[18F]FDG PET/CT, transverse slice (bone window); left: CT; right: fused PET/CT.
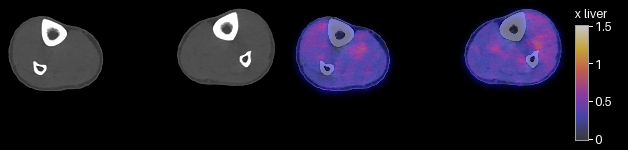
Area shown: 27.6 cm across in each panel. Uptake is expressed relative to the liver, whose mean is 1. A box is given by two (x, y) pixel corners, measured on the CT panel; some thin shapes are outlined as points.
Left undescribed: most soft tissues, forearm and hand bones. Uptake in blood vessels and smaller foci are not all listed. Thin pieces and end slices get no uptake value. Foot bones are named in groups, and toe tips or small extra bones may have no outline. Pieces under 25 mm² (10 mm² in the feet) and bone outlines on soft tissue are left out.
Lower legs.
On this slice:
- Left fibula: (239, 50)-(252, 66)
- Right fibula: (33, 60)-(46, 75)
- Left tibia: (213, 11)-(239, 41); mean uptake 0.1 times the liver's
- Right tibia: (41, 17)-(66, 46); mean uptake 0.1 times the liver's